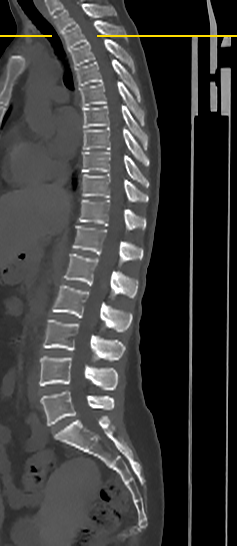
Sagittal CT along the spine; the yellow line, broken over the vertebra, marks the level of the next picture.
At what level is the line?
The slice is at T3.
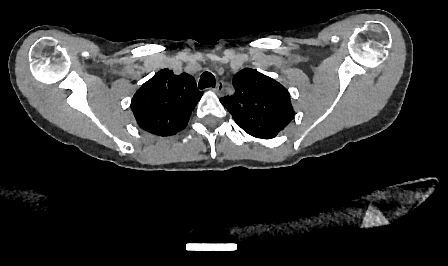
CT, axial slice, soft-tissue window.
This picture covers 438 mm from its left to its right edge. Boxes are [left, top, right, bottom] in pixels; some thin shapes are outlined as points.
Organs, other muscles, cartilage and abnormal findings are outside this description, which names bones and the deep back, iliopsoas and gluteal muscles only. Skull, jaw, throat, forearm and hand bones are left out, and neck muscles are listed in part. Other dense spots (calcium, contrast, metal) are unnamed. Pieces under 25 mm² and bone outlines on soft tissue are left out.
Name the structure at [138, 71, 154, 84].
Right 1st rib.
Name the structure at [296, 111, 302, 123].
Left 3rd rib.
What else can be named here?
Right clavicle: [133, 44, 167, 55]
Right humerus: [28, 36, 70, 83]
Part of T4: [215, 122, 242, 144] and [184, 134, 191, 141] and [195, 124, 205, 129]
Left 2nd rib: [289, 87, 299, 98]
Left scapula: outline 348,55 364,67 364,74 353,76 332,112 314,126 296,148 297,139 336,102 340,92 339,67
Right scapula: outline 71,70 83,79 90,111 108,132 130,144 132,151 122,151 86,115 68,105 68,92 58,88 58,84
Right 3rd rib: [127, 125, 137, 135]
Left 1st rib: [256, 68, 277, 76]
Right 2nd rib: [121, 97, 129, 109]
T3 vertebra: [196, 91, 225, 116] and [193, 125, 215, 157]
Left 4th rib: outline 229,120 253,137 268,141 286,136 286,140 277,146 270,147 263,143 243,139 231,127
Left clavicle: [248, 38, 279, 48]
Left humerus: [348, 20, 391, 66]
Left deep back muscles: [216, 138, 240, 155]
Right deep back muscles: [179, 136, 206, 155]